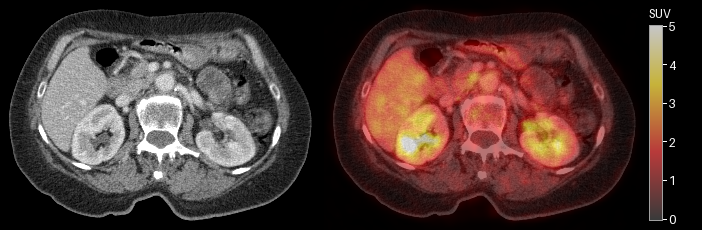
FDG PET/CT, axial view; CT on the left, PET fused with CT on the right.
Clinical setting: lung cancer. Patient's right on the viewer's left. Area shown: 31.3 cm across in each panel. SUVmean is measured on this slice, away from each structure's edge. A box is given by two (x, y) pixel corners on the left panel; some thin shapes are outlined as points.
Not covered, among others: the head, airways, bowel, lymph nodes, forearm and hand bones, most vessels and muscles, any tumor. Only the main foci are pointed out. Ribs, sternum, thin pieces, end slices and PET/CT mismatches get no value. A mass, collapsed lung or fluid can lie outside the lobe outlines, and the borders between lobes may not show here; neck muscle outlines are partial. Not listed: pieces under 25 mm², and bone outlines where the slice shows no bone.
Abdominal level.
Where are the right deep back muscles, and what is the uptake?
At (91, 157)-(153, 190); SUVmean 0.8.
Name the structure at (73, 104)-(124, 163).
Right kidney, SUVmean 3.4.
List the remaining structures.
Aorta: (154, 72)-(173, 91); SUVmean 2.2
Right ribs: (37, 81)-(45, 96) and (39, 126)-(47, 142) and (73, 163)-(90, 168)
Pancreas: (130, 61)-(147, 77)
Left kidney: (196, 112)-(255, 165); SUVmean 2.7
Stomach: (176, 40)-(239, 67); SUVmean 1.6
Left ribs: (270, 84)-(279, 97) and (273, 128)-(279, 145) and (233, 168)-(249, 173)
Inferior vena cava: (123, 80)-(144, 99); SUVmean 1.8
Left psoas: (182, 115)-(190, 142)
Vertebrae (parts of two levels): (137, 97)-(181, 136) and outline (143, 140) (157, 149) (166, 148) (176, 140) (185, 148) (198, 154) (194, 156) (192, 153) (180, 154) (174, 151) (173, 154) (170, 151) (163, 151) (159, 160) (155, 151) (142, 150) (139, 153) (137, 151) (137, 144) and (154, 172)-(161, 177); SUVmean 1.9
Liver: (42, 46)-(107, 151); SUVmean 2.4
Left deep back muscles: (167, 157)-(226, 197); SUVmean 1.0
Right psoas: (130, 114)-(138, 137)
On PET there is increased uptake at (76, 133)-(113, 153), in or next to the right kidney (peak above SUV 5, the top of the scale).